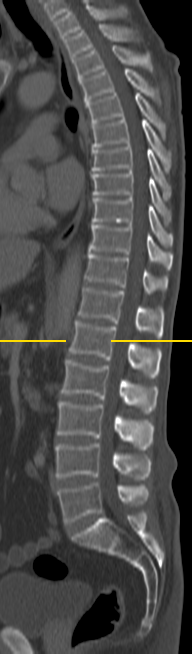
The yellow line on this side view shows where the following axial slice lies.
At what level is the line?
Level: L1.
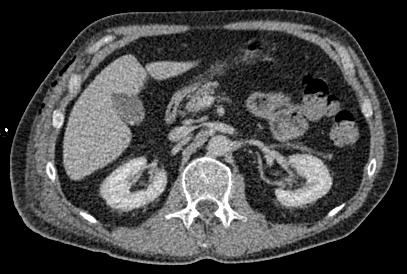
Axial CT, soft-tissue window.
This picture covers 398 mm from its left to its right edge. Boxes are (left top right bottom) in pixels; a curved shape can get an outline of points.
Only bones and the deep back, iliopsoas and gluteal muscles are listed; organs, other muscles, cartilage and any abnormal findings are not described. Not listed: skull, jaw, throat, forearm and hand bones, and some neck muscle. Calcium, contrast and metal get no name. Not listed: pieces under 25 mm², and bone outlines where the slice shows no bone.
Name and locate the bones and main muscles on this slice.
Anatomy:
- L1 vertebra: (165 156 246 226)
- Left 10th rib: (369 159 375 173)
- Left 11th rib: (330 204 345 214)
- Right 9th rib: (56 116 59 125)
- Right 10th rib: (47 162 54 178)
- Right 11th rib: (81 211 95 221)
- Left deep back muscles: (213 219 294 254)
- Right deep back muscles: (119 221 201 254)
- Left psoas: (235 178 244 204)
- Right psoas: (169 182 180 207)